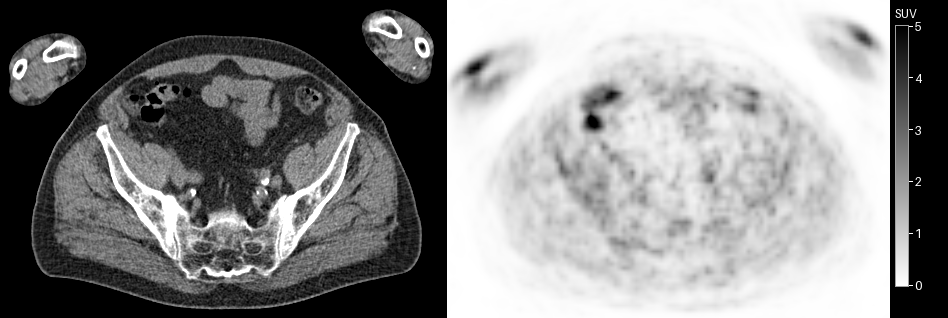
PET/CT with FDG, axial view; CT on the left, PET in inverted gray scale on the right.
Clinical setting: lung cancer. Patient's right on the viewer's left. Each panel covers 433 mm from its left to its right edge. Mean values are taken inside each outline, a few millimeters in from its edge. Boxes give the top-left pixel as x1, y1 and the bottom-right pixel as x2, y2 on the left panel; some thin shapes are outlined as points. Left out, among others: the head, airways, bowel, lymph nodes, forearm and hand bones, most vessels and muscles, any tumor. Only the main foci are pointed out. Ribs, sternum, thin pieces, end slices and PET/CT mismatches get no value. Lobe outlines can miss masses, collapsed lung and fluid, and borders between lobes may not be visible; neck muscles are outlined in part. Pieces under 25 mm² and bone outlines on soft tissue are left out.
Pelvic level.
[{"structure": "left iliac artery", "location": "x1=260 y1=170 x2=268 y2=183"}, {"structure": "right iliac artery", "location": "x1=168 y1=147 x2=199 y2=179"}, {"structure": "left iliac vein", "location": "x1=269 y1=174 x2=282 y2=187"}, {"structure": "right iliac vein", "location": "x1=171 y1=168 x2=187 y2=186"}, {"structure": "left paraspinal muscles", "location": "x1=245 y1=274 x2=256 y2=283"}, {"structure": "right paraspinal muscles", "location": "x1=200 y1=277 x2=208 y2=283"}, {"structure": "left gluteus maximus", "location": "x1=275 y1=228 x2=387 y2=284", "uptake": "mean SUV 0.9"}, {"structure": "right gluteus maximus", "location": "x1=57 y1=224 x2=187 y2=289", "uptake": "mean SUV 0.8"}, {"structure": "left gluteus medius", "location": "outline 377,147 384,150 393,179 387,213 378,223 348,226 314,235 314,228 365,184", "uptake": "mean SUV 1.1"}, {"structure": "right gluteus medius", "location": "outline 74,148 81,148 84,153 82,176 87,189 109,207 124,213 141,228 142,235 99,224 69,221 62,215 57,199 58,170 66,154", "uptake": "mean SUV 0.9"}, {"structure": "left gluteus minimus", "location": "outline 359,137 367,139 373,147 367,170 350,195 325,210 326,202 342,186 351,169 352,147", "uptake": "mean SUV 0.9"}, {"structure": "right gluteus minimus", "location": "outline 91,139 101,150 108,178 131,212 112,204 89,183 85,147", "uptake": "mean SUV 0.9"}, {"structure": "left iliopsoas muscle", "location": "x1=283 y1=124 x2=345 y2=187", "uptake": "mean SUV 1.2"}, {"structure": "right iliopsoas muscle", "location": "x1=112 y1=131 x2=168 y2=187", "uptake": "mean SUV 1.3"}, {"structure": "left iliac bone", "location": "outline 348,124 356,124 359,132 351,144 341,184 290,253 282,258 280,234 285,200 325,172 345,138", "uptake": "mean SUV 1.4"}, {"structure": "right iliac bone", "location": "outline 103,125 128,169 143,184 161,191 170,199 174,253 169,255 163,249 159,239 115,187 105,148 97,136 98,128", "uptake": "mean SUV 1.8"}, {"structure": "sacrum", "location": "x1=171 y1=200 x2=284 y2=278", "uptake": "mean SUV 1.0"}]
Focal uptake in or next to an elbow, forearm or hand, at x1=22 y1=63 x2=33 y2=72: peak above the display maximum of SUV 5.
Further areas of uptake in the abdomen or pelvis: x1=140 y1=114 x2=152 y2=128 and x1=158 y1=91 x2=169 y2=99; highest among them: peak above the display maximum of SUV 5.